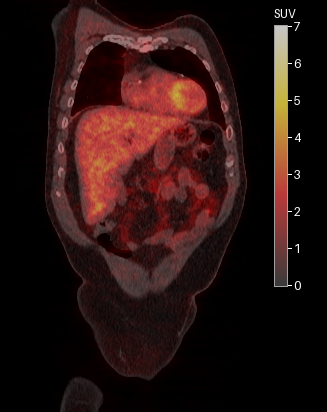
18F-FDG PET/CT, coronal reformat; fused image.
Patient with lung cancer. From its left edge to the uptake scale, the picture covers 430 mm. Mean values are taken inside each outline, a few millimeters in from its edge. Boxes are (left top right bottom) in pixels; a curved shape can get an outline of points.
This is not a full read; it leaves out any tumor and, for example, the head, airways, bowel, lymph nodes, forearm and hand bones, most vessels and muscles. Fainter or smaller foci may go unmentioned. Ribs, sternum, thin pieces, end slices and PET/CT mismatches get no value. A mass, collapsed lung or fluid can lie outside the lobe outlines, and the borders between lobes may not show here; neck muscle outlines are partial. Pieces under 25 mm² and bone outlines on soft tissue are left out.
The plane lies in the front part of the trunk.
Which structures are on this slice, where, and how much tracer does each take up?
Gallbladder (113 172 125 203): SUVmean 1.4, below the liver. Liver, (73 107 183 224), SUVmean 2.6. The right middle lobe is at (72 71 121 113), SUVmean 0.6, well below the liver. Left upper lobe, outline 178,47 194,54 205,67 216,90 220,111 222,112 223,128 217,121 210,119 207,92 201,84 177,70 158,65 150,55 150,52 173,51, SUVmean 0.4, well below the liver. The right upper lobe is at (81 41 124 76), SUVmean 0.5, well below the liver. Stomach, (153 122 196 169), SUVmean 1.5, below the liver. Myocardium (166 79 206 113): SUVmean 3.7, above the liver. Right atrium, (119 73 136 106), SUVmean 1.8, below the liver. Left ventricle, (178 84 202 109), SUVmean 2.7, similar to the liver. Right ventricle, (134 67 180 113), SUVmean 2.0, below the liver. Portal and splenic vein: (126 135 130 138). The sternum is at (137 37 153 51). The right ribs are at (104 36 118 42) and (87 47 91 53) and (78 62 82 72) and (72 81 76 89) and (68 97 72 106) and (62 118 67 128) and (59 142 62 153) and (58 167 61 175) and (57 191 58 196). Left ribs at (185 45 194 53) and (203 60 209 70) and (215 82 220 93) and (221 101 225 111) and (226 125 231 139).